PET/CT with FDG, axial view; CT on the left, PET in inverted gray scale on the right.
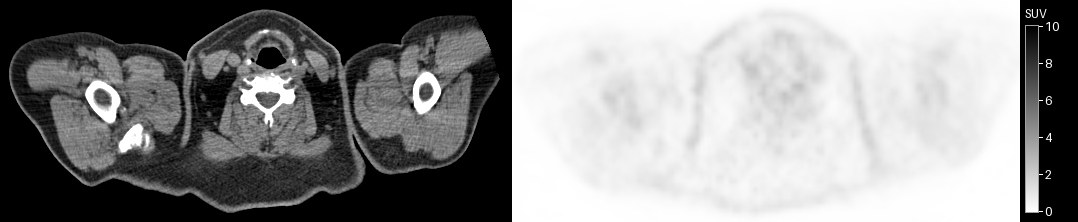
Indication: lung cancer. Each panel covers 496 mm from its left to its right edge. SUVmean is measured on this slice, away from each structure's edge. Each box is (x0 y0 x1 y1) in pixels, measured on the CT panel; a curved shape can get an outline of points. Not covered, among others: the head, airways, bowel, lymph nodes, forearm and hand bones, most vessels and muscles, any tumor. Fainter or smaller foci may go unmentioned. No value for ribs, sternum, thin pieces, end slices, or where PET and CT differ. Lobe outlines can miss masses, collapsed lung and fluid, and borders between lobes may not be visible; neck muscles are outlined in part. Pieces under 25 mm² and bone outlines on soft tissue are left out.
Level of the middle cervical spine.
[{"structure": "right clavicle", "location": "(146 135 149 145)"}, {"structure": "left humerus", "location": "(413 72 439 114)", "uptake": "SUVmean 1.3"}, {"structure": "right humerus", "location": "(86 81 120 123)", "uptake": "SUVmean 1.4"}, {"structure": "right scapula", "location": "(118 124 146 152)", "uptake": "SUVmean 0.6"}, {"structure": "cervical vertebra", "location": "outline 277,76 282,80 290,79 281,87 293,89 293,99 292,102 280,102 273,109 270,125 269,119 265,122 261,108 253,102 244,104 240,96 242,89 249,91 253,88 244,79 252,82 256,77 266,80", "uptake": "SUVmean 1.5"}]